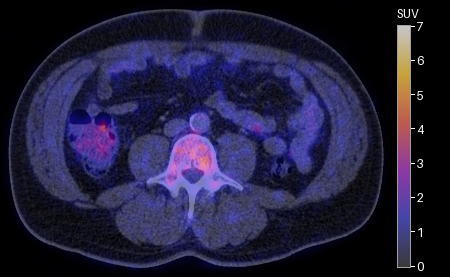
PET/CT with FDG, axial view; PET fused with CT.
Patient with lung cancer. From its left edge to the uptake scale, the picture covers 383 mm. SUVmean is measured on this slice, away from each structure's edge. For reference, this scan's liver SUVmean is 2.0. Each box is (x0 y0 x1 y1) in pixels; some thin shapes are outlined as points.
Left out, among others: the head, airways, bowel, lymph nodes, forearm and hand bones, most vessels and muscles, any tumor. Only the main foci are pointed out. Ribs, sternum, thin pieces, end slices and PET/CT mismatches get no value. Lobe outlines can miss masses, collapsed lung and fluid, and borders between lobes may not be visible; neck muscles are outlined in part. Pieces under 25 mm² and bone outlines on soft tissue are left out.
Abdominal level.
| Structure | Location | Uptake |
|---|---|---|
| aorta | (190 113 209 132) | SUVmean 1.4, below the liver |
| inferior vena cava | (164 119 186 135) | SUVmean 1.0, below the liver |
| left deep back muscles | (198 190 263 245) | SUVmean 0.6 |
| right deep back muscles | (119 189 186 242) | SUVmean 0.7 |
| left psoas | (219 135 254 178) | SUVmean 0.9 |
| right psoas | (130 135 168 177) | SUVmean 0.9 |
| vertebra | outline 187,135 208,139 218,171 242,187 224,183 212,192 201,186 194,195 191,217 189,192 185,186 179,185 172,195 162,183 147,183 169,168 175,142 | SUVmean 2.7 |